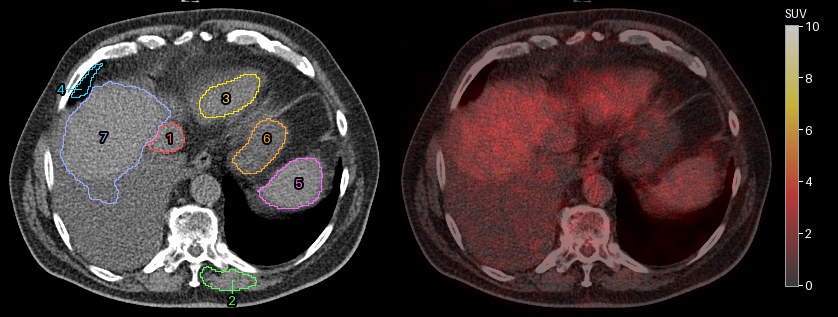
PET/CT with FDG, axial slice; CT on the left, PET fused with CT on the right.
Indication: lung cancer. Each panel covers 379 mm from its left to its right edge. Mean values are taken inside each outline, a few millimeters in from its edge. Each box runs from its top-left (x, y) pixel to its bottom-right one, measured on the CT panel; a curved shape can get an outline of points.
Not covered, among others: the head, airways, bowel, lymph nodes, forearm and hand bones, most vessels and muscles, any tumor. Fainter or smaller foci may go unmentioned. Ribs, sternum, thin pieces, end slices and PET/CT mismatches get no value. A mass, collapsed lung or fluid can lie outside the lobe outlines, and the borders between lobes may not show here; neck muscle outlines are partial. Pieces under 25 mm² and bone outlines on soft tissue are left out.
Level of the lung bases and upper abdomen.
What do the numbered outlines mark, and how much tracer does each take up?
1: inferior vena cava, SUVmean about 1.6, below the liver
2: left deep back muscles, SUVmean about 0.7
3: right ventricle, SUVmean about 2.1, similar to the liver
4: right middle lobe
5: spleen, SUVmean about 1.7, below the liver
6: stomach, SUVmean about 0.8, well below the liver
7: liver, SUVmean about 2.2
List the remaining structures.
Left lower lobe: outline (339, 166) (338, 194) (332, 214) (307, 248) (278, 263) (248, 262) (232, 250) (226, 239) (223, 178) (235, 180) (241, 198) (239, 205) (243, 207) (241, 212) (274, 225) (309, 218) (316, 207) (333, 197); SUVmean about 0.4, well below the liver
Aorta: (191, 174) to (221, 205); SUVmean about 1.8, below the liver
Right deep back muscles: (140, 267) to (187, 290); SUVmean about 0.7
Vertebrae (parts of two levels): (164, 206) to (226, 271) and (189, 265) to (199, 285); SUVmean about 1.5
Right ribs: outline (92, 60) (94, 62) (85, 70) (81, 79) (71, 90) (64, 105) (59, 109) (66, 87) (71, 82) (75, 72) (83, 64) and (45, 152) to (53, 188) and (54, 215) to (71, 250) and (145, 249) to (170, 271) and (91, 267) to (122, 280)
Left ribs: (299, 57) to (313, 76) and (337, 112) to (345, 136) and (340, 169) to (347, 196) and (294, 226) to (332, 265) and outline (218, 243) (222, 244) (230, 254) (243, 261) (243, 263) (253, 267) (255, 271) (242, 270) (238, 266) (227, 262) (225, 257) (217, 250)